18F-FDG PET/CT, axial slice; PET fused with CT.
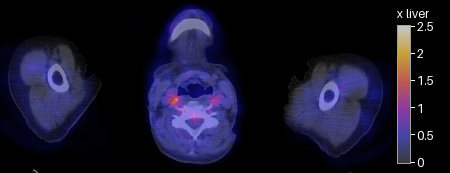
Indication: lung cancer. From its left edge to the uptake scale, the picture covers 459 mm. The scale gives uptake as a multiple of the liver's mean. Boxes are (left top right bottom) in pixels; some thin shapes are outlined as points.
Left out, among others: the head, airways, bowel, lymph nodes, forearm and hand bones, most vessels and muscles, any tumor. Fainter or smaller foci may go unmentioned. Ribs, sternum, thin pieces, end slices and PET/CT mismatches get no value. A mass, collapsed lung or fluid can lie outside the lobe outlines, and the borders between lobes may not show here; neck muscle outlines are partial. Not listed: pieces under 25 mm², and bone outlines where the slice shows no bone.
Level of the middle cervical spine.
On this slice:
Left deep back muscles (part): (201 137 210 145)
Right deep back muscles (part): (175 138 183 143)
Left humerus: (320 82 338 109); mean uptake 0.5 times the liver's
Right humerus: (48 64 67 91); mean uptake 0.3 times the liver's
Cervical vertebra: (172 106 217 140)
There is a focus of increased uptake at the level of the middle of the neck, right of the midline, in front of the spine (peak uptake 1.7 times the liver's mean), at (171 97 176 103).